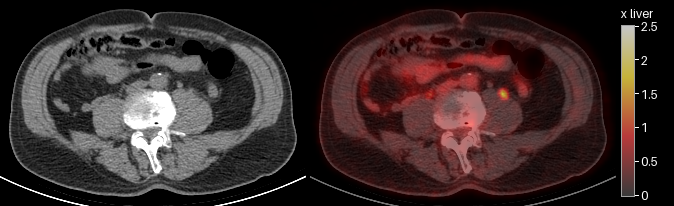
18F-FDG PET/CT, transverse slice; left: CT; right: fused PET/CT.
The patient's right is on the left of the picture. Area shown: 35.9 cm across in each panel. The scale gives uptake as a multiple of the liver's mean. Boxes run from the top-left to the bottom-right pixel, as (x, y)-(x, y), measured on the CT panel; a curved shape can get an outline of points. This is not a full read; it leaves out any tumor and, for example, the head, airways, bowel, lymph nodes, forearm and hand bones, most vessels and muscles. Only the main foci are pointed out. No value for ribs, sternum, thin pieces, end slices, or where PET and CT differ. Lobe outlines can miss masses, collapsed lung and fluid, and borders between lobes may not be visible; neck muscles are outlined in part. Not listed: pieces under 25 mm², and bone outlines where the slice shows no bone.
Abdominal level.
Aorta (149, 73)-(168, 88): mean uptake 0.7 times the liver's. Inferior vena cava: (128, 80)-(146, 90). Left deep back muscles, (160, 140)-(210, 178), mean uptake 0.2 times the liver's. Right deep back muscles, (99, 148)-(149, 180), mean uptake 0.3 times the liver's. Left psoas, (174, 91)-(209, 131), mean uptake 0.2 times the liver's. Right psoas (93, 97)-(123, 136): mean uptake 0.3 times the liver's. The vertebrae (parts of two levels) are at outline (149, 98) (167, 103) (172, 114) (167, 128) (184, 134) (170, 133) (169, 147) (164, 144) (164, 139) (159, 134) (162, 127) (156, 121) (154, 125) (146, 126) (137, 123) (149, 118) (152, 108) and (131, 132)-(141, 145) and (135, 136)-(163, 172).